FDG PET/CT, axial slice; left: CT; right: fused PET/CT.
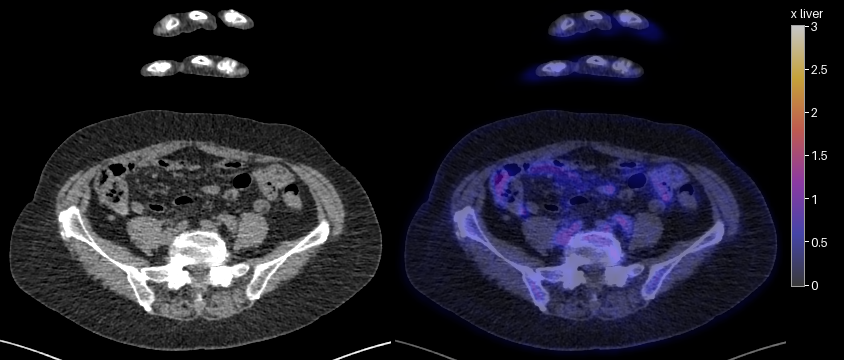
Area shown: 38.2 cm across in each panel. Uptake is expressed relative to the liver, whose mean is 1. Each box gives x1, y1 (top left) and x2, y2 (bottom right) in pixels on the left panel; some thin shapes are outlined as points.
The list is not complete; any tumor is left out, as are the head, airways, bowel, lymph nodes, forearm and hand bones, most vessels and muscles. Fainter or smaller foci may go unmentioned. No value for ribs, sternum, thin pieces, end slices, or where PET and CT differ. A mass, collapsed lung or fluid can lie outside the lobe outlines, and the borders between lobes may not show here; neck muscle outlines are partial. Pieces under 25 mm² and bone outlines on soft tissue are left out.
Pelvic level.
| Structure | Location | Uptake |
|---|---|---|
| left iliac artery | x1=217 y1=214 x2=236 y2=231 | - |
| right iliac artery | x1=163 y1=220 x2=173 y2=233 | - |
| left iliac vein | x1=200 y1=220 x2=218 y2=231 | - |
| right iliac vein | x1=162 y1=229 x2=178 y2=242 | - |
| left deep back muscles | x1=206 y1=289 x2=244 y2=318 | mean uptake 0.3 times the liver's |
| right deep back muscles | x1=157 y1=289 x2=193 y2=318 | mean uptake 0.2 times the liver's |
| left gluteus medius | x1=266 y1=251 x2=313 y2=290 | mean uptake 0.3 times the liver's |
| right gluteus medius | outline 73,240 92,249 118,269 132,288 132,296 120,295 89,273 69,251 68,243 | mean uptake 0.2 times the liver's |
| left psoas | x1=236 y1=214 x2=265 y2=245 | mean uptake 0.3 times the liver's |
| left iliacus | x1=260 y1=249 x2=278 y2=259 | - |
| right psoas | x1=130 y1=217 x2=162 y2=248 | mean uptake 0.3 times the liver's |
| right iliacus | outline 93,231 103,239 132,252 138,257 138,262 130,264 114,258 97,244 91,233 | mean uptake 0.2 times the liver's |
| left ilium | outline 322,220 329,225 326,239 280,265 265,282 258,298 248,298 246,288 253,279 256,266 278,259 309,235 | mean uptake 0.5 times the liver's |
| right ilium | outline 69,206 78,208 85,230 100,248 119,262 138,269 145,285 153,292 149,311 140,304 124,270 85,242 72,236 63,238 59,215 | mean uptake 0.6 times the liver's |
| sacrum | x1=140 y1=252 x2=249 y2=285 | mean uptake 0.4 times the liver's |
| vertebra | x1=176 y1=231 x2=225 y2=258 and x1=211 y1=277 x2=227 y2=285 and x1=174 y1=283 x2=184 y2=288 | mean uptake 0.7 times the liver's |